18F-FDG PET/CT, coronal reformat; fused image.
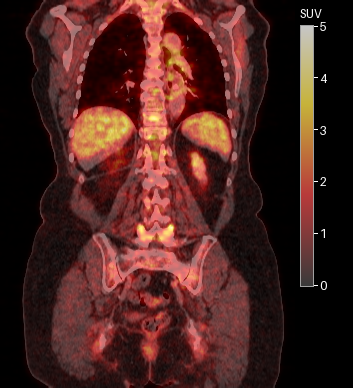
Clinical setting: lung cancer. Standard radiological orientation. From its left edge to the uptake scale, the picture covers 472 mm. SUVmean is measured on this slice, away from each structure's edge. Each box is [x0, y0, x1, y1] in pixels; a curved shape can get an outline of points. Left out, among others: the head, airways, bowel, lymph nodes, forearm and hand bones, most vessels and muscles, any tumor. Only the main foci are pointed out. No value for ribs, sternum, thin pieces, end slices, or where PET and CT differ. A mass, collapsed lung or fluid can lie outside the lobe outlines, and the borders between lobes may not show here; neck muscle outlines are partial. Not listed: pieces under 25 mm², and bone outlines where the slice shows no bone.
The plane lies in the back part of the trunk.
[{"structure": "left kidney", "location": "[192, 154, 207, 183]", "uptake": "SUVmean 2.4"}, {"structure": "liver", "location": "[71, 107, 133, 171]", "uptake": "SUVmean 2.5"}, {"structure": "left lower lobe", "location": "[176, 77, 226, 125]", "uptake": "SUVmean 0.7"}, {"structure": "right lower lobe", "location": "[78, 52, 144, 126]", "uptake": "SUVmean 0.7"}, {"structure": "left upper lobe", "location": "[164, 13, 224, 87]", "uptake": "SUVmean 0.6"}, {"structure": "right upper lobe", "location": "[84, 15, 144, 76]", "uptake": "SUVmean 0.6"}, {"structure": "spleen", "location": "[181, 112, 231, 162]", "uptake": "SUVmean 2.5"}, {"structure": "aorta", "location": "[168, 84, 183, 117] and [162, 34, 179, 51]", "uptake": "SUVmean 1.8"}, {"structure": "pulmonary artery", "location": "[173, 54, 184, 63]"}, {"structure": "left deep back muscles", "location": "[164, 182, 186, 230]", "uptake": "SUVmean 1.1"}, {"structure": "right deep back muscles", "location": "[124, 187, 146, 233]", "uptake": "SUVmean 1.0"}, {"structure": "left gluteus maximus", "location": "[211, 272, 247, 383]", "uptake": "SUVmean 0.7"}, {"structure": "right gluteus maximus", "location": "[53, 268, 90, 376]", "uptake": "SUVmean 0.7"}, {"structure": "left gluteus medius", "location": "[204, 244, 228, 301]", "uptake": "SUVmean 0.8"}, {"structure": "right gluteus medius", "location": "[79, 240, 100, 295]", "uptake": "SUVmean 0.8"}, {"structure": "left ilium", "location": "outline 206,234 216,238 216,241 205,253 201,266 199,290 196,293 192,293 182,283 190,271 192,259 203,241 203,236", "uptake": "SUVmean 1.6"}, {"structure": "left ischium", "location": "[187, 319, 200, 350]"}, {"structure": "right ilium", "location": "[92, 232, 120, 291]", "uptake": "SUVmean 1.5"}, {"structure": "right ischium", "location": "[98, 332, 105, 350] and [105, 322, 111, 329]"}, {"structure": "sacrum", "location": "[115, 249, 188, 282]", "uptake": "SUVmean 1.5"}, {"structure": "left scapula", "location": "outline 238,6 243,6 244,10 230,32 233,50 240,67 240,81 237,95 235,95 236,75 231,39 227,30 219,22 229,22", "uptake": "SUVmean 1.1"}, {"structure": "right scapula", "location": "outline 56,6 64,6 65,16 74,24 80,26 80,29 72,39 67,70 63,63 63,54 70,46 70,32 61,18 51,14 52,7", "uptake": "SUVmean 0.9"}, {"structure": "vertebrae (parts of 17 levels)", "location": "[131, 0, 170, 12] and [144, 13, 161, 27] and [145, 26, 160, 38] and [148, 39, 158, 50] and [149, 51, 158, 63] and [148, 62, 158, 72] and [142, 73, 160, 83] and [142, 84, 163, 96] and [141, 97, 165, 110] and [143, 112, 165, 125] and [144, 127, 165, 140] and [144, 144, 150, 164] and [159, 144, 165, 158] and outline 145,159 149,171 160,171 161,161 163,161 165,166 174,171 174,173 161,173 161,186 157,185 155,181 153,185 147,188 148,174 140,173 139,171 135,173 136,169 143,168 and [142, 178, 146, 188] and [164, 178, 167, 186] and outline 155,189 158,193 158,198 165,199 165,203 162,205 158,201 150,201 147,207 147,197 147,200 151,201 and [164, 199, 169, 205] and [144, 201, 146, 205] and [148, 206, 165, 222] and [166, 217, 169, 220] and [140, 221, 170, 239] and [162, 227, 185, 246] and [131, 229, 149, 243]", "uptake": "SUVmean 2.2"}, {"structure": "right ribs", "location": "[120, 0, 130, 10] and [98, 22, 106, 29] and [89, 39, 94, 44] and [84, 52, 88, 57] and [80, 64, 83, 70] and [77, 77, 81, 83] and [76, 90, 80, 98] and [73, 109, 77, 117] and [70, 129, 72, 138] and [139, 129, 142, 136] and [137, 150, 141, 156] and [68, 154, 72, 162] and [79, 174, 83, 183]"}, {"structure": "left ribs", "location": "[172, 0, 180, 6] and [194, 19, 201, 23] and [208, 32, 213, 38] and [217, 45, 221, 51] and [221, 60, 226, 66] and [224, 73, 228, 80] and [225, 90, 228, 98] and [227, 109, 231, 117] and [231, 129, 235, 138] and [167, 148, 171, 155] and [232, 152, 236, 160] and [227, 178, 230, 185]"}]